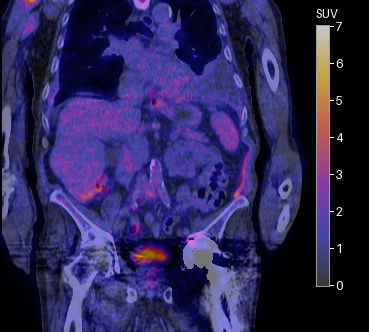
PET/CT with FDG, coronal reformat; fused image.
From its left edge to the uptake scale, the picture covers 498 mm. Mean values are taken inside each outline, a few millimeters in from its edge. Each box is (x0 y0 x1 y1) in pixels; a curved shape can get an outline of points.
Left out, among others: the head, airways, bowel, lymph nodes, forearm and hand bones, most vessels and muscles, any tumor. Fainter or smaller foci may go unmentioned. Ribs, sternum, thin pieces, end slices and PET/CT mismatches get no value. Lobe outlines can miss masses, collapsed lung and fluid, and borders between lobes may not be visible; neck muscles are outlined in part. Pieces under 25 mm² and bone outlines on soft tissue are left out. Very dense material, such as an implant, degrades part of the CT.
The plane lies in the middle of the trunk.
The bladder is at (140 268 153 273). Gallbladder: (105 148 112 164). Liver (49 98 140 202): mean SUV 2.0. The lower lobe of the right lung is at (54 56 122 104), mean SUV 0.5. Middle lobe of the right lung: outline 94,51 101,51 99,53 100,56 114,56 115,59 114,61 102,61 93,55 77,55 59,67 61,56 75,56 76,54 93,53. The upper lobe of the left lung is at (160 0 220 74), mean SUV 0.5. The upper lobe of the right lung is at (62 0 130 55), mean SUV 0.5. Pancreas, (129 137 147 166) and (183 131 208 142) and (173 129 180 134), mean SUV 1.6. Spleen (206 107 237 149): mean SUV 2.3. Stomach with its contents (159 103 201 128): mean SUV 1.3. The heart muscle is at (160 60 190 95), mean SUV 1.9. The left atrium is at (127 51 169 83), mean SUV 1.6. Right atrium, (122 73 140 91), mean SUV 1.3. Left ventricle, (161 66 177 85), mean SUV 1.7. Aorta (152 4 170 22) and (150 159 161 181): mean SUV 1.6. Left common iliac artery (157 180 170 205): mean SUV 1.8. The left iliac artery is at (183 227 189 233). The right iliac artery is at outline 127,204 128,211 119,218 118,226 115,230 113,228 113,225 115,224 115,219 118,217 121,208 123,206 126,206 and (131 203 136 205). Right common iliac artery: (149 180 156 188). Left common iliac vein: (146 189 154 200). Left iliac vein: (176 229 182 235). Right common iliac vein: (130 193 137 202). Right iliac vein: (117 219 123 230). The IVC is at (117 81 142 112) and (137 173 146 183), mean SUV 1.8. Portal or splenic vein: (170 135 177 142) and (127 137 136 142) and (103 135 112 140). The pulmonary artery is at (110 39 139 52) and (157 23 175 40), mean SUV 1.5. Left gluteus medius at (239 227 245 235). Right gluteus medius (46 216 62 256): mean SUV 0.8. Left gluteus minimus, (225 212 239 241), mean SUV 0.5. The right gluteus minimus is at (58 206 76 252), mean SUV 0.9. The left iliopsoas muscle is at outline 226,204 226,207 219,215 201,230 197,232 190,230 192,218 196,216 203,218 207,214 220,210, mean SUV 1.0. Right iliopsoas muscle, (71 193 119 232), mean SUV 1.1. The left pelvic bone is at outline 238,195 244,195 248,203 242,207 237,207 226,219 219,239 215,240 217,247 198,245 191,249 189,256 184,260 183,249 188,234 198,233 205,229, mean SUV 1.6. The left ischiopubic ramus is at (163 287 170 303). Right iliac bone and acetabulum, outline 53,189 61,189 64,196 85,218 92,221 102,231 109,233 114,242 119,268 118,273 109,275 109,268 112,264 102,250 93,247 84,248 80,245 82,243 82,233 75,219 60,203 49,200, mean SUV 1.4. Right ischiopubic ramus and ischium (127 287 136 303): mean SUV 0.9. Left femur outline 199,238 206,238 215,242 217,250 212,253 212,262 225,270 223,288 219,294 219,303 231,331 214,331 214,309 217,293 211,288 210,281 206,277 206,268 198,267 194,263 192,267 186,267 182,258 184,246 188,240 198,240: mean SUV 0.7. Right femur (62 248 111 331): mean SUV 1.0. Left humerus, (262 49 278 91), mean SUV 1.1. Right humerus, (1 105 14 187), mean SUV 0.6. Vertebrae (parts of two levels) at (133 0 148 5) and (136 6 147 8). Right ribs: (68 0 72 3) and (62 13 67 25) and (57 36 62 48) and (51 58 57 72) and (42 83 48 98) and (42 114 48 130). Left ribs at (213 4 219 14) and (220 24 224 35) and (224 47 231 61) and (234 75 241 87) and (241 107 246 125).
There is a focus of increased uptake at the level of the chest, 18 cm right of the midline (SUV up to 5.1 here), at (24 0 36 7). There is a focus of increased uptake at the level of the chest, 18 cm right of the midline (SUV up to 3.0 here), at (26 24 31 29).
There is also increased uptake at (134 248 165 260) and (234 193 237 196) (highest among them: SUV up to 6.0 here).